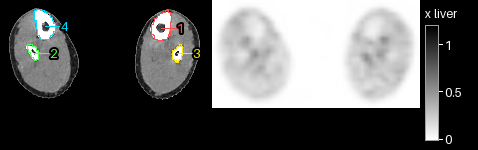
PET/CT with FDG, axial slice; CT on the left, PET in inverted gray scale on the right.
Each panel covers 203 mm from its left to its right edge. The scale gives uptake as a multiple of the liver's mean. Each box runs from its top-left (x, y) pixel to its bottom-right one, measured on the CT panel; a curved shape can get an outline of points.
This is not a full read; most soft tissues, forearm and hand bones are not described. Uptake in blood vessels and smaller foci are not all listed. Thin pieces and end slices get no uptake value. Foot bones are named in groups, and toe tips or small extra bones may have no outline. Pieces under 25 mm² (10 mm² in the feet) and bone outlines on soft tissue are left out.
The slice passes through the lower legs.
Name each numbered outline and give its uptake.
1: left tibia, mean uptake 0.1 times the liver's
2: right fibula
3: left fibula
4: right tibia, mean uptake 0.1 times the liver's